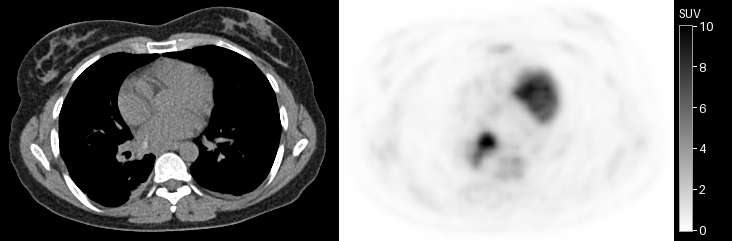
FDG PET/CT, axial slice; CT on the left, PET in inverted gray scale on the right.
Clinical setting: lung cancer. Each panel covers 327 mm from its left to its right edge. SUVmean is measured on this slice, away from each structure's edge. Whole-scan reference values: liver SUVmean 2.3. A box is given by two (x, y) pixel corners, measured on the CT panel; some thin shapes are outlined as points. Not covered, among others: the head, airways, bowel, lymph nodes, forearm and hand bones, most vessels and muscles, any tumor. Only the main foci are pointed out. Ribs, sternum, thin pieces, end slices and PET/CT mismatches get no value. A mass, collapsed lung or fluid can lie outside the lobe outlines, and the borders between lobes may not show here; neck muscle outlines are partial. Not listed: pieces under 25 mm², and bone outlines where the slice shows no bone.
The slice passes through the chest.
Left lower lobe (191, 107)-(279, 195): SUVmean 0.6, well below the liver. The right lower lobe is at (83, 148)-(153, 206), SUVmean 0.6, well below the liver. Right middle lobe (59, 53)-(156, 166): SUVmean 0.4, well below the liver. The left upper lobe is at (168, 45)-(276, 124), SUVmean 0.4, well below the liver. Right upper lobe at (68, 167)-(92, 190). The myocardium is at (173, 73)-(213, 119), SUVmean 7.7, well above the liver. The left atrium is at (139, 111)-(195, 147), SUVmean 2.6, similar to the liver. Right atrium, (117, 82)-(150, 124), SUVmean 1.1, below the liver. Left ventricle at (171, 93)-(199, 115). Right ventricle, (140, 59)-(196, 92), SUVmean 1.6, below the liver. Aorta (179, 142)-(198, 161) and (156, 94)-(167, 109): SUVmean 1.3, below the liver. Left deep back muscles (179, 197)-(213, 216): SUVmean 0.6. Right deep back muscles (134, 197)-(169, 218): SUVmean 0.8. Left scapula at (294, 139)-(306, 154). Right scapula: (31, 144)-(48, 168). Sternum at (147, 41)-(177, 52). Vertebra (156, 154)-(187, 181) and (157, 188)-(190, 203): SUVmean 2.8. The right ribs are at (71, 57)-(98, 79) and (53, 99)-(62, 118) and (51, 131)-(58, 156) and (65, 176)-(99, 210). The left ribs are at (219, 42)-(250, 58) and (268, 74)-(278, 92) and (280, 108)-(287, 129) and (268, 147)-(282, 184) and (187, 176)-(200, 193).